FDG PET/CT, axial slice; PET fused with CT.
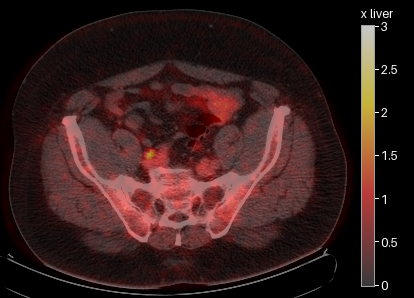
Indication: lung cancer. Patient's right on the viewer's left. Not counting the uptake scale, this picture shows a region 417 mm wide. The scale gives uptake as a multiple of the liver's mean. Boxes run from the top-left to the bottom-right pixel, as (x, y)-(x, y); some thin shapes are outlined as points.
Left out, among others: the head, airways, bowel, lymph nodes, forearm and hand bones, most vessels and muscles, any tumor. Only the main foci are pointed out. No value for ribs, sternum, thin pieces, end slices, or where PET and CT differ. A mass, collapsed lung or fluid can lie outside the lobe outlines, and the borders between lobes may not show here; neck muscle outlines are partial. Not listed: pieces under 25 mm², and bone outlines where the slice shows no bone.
Pelvic level.
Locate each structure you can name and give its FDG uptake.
Left iliac artery at (211, 159)-(218, 167). The right iliac artery is at (156, 151)-(163, 158). The left iliac vein is at (197, 162)-(215, 175). Right iliac vein: (142, 159)-(154, 167). Left paraspinal muscles, (183, 226)-(206, 246), about 0.5 x liver. The right paraspinal muscles are at (152, 227)-(173, 247), about 0.5 x liver. Left gluteus maximus, (234, 232)-(272, 247), about 0.2 x liver. Right gluteus maximus (81, 235)-(129, 251): about 0.2 x liver. Left gluteus medius, (238, 127)-(312, 226), about 0.3 x liver. Right gluteus medius, (41, 142)-(117, 231), about 0.3 x liver. Left gluteus minimus outline (287, 116) (292, 118) (295, 125) (288, 157) (279, 172) (265, 178) (278, 158) (283, 121): about 0.3 x liver. Right gluteus minimus at outline (60, 133) (63, 134) (76, 165) (89, 184) (76, 179) (68, 170) (57, 144) (56, 138). The left iliopsoas muscle is at (214, 106)-(273, 173), about 0.3 x liver. Right iliopsoas muscle, (80, 119)-(140, 177), about 0.3 x liver. Left iliac bone outline (279, 107) (287, 107) (288, 112) (283, 118) (280, 149) (274, 163) (254, 185) (227, 231) (213, 238) (206, 229) (208, 219) (224, 203) (231, 187) (232, 175) (250, 174) (261, 162) (275, 109): about 0.8 x liver. Right iliac bone, outline (68, 116) (75, 118) (91, 165) (108, 180) (124, 178) (121, 190) (126, 202) (149, 224) (150, 232) (146, 241) (140, 241) (129, 233) (109, 200) (78, 168) (63, 123) (63, 119), about 0.7 x liver. Sacrum, (123, 168)-(230, 228), about 0.7 x liver.